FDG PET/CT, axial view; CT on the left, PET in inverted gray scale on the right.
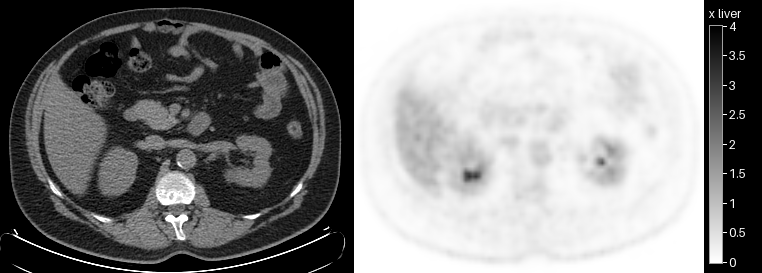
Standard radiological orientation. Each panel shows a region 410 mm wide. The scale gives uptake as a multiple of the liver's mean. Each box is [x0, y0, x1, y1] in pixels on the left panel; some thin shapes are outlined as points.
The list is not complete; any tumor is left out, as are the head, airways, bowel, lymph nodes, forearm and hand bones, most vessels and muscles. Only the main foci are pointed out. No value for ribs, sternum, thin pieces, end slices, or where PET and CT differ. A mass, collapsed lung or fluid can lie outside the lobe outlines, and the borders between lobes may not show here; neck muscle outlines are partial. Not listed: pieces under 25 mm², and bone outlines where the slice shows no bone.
The slice passes through the abdomen.
Left kidney [225, 135, 271, 186]: mean uptake 1.1 times the liver's. Right kidney, [98, 146, 137, 195], mean uptake 1.4 times the liver's. Liver, [44, 75, 107, 195], here 1.0 times the whole liver's mean. Pancreas, [144, 100, 175, 129], mean uptake 0.6 times the liver's. Aorta, [176, 149, 196, 169], mean uptake 0.8 times the liver's. Inferior vena cava [146, 135, 164, 149]: mean uptake 0.7 times the liver's. The left deep back muscles are at [185, 215, 242, 245], mean uptake 0.2 times the liver's. The right deep back muscles are at [110, 220, 172, 246], mean uptake 0.3 times the liver's. Left psoas: [197, 190, 206, 205]. Right psoas at [146, 190, 155, 208]. Vertebra: [156, 179, 194, 204] and [165, 215, 186, 239]. Right ribs at [49, 181, 60, 196] and [93, 215, 108, 221]. Left ribs: [291, 183, 301, 195] and [244, 214, 259, 218].
Increased uptake in or close to the left kidney lies at [245, 159, 249, 164]; peak uptake 2.6 times the liver's mean. Increased uptake in or close to the right kidney lies at [110, 171, 126, 181]; peak uptake 3.2 times the liver's mean.